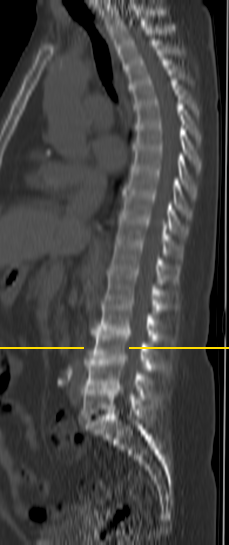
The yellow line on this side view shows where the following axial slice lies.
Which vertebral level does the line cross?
Level: L3.
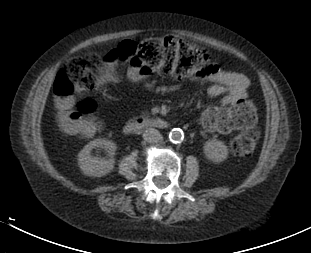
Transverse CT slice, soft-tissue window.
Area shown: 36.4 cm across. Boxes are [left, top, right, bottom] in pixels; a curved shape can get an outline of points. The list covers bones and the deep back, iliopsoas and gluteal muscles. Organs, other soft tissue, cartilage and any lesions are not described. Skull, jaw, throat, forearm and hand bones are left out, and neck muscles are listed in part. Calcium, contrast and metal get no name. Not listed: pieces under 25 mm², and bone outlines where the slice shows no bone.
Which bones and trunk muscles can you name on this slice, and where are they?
On this slice:
- Part of L2: [147, 192, 154, 201]
- L3 vertebra: outline 153,149 167,149 176,155 179,159 176,182 192,200 187,197 172,197 166,191 157,199 154,189 145,192 136,187 125,188 145,178 148,173 149,152
- Left deep back muscles: [162, 199, 210, 223]
- Right deep back muscles: [101, 192, 149, 218]
- Left psoas: [183, 157, 197, 187]
- Right psoas: [119, 152, 137, 178]